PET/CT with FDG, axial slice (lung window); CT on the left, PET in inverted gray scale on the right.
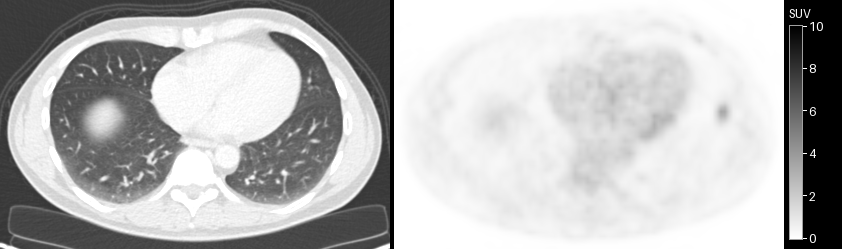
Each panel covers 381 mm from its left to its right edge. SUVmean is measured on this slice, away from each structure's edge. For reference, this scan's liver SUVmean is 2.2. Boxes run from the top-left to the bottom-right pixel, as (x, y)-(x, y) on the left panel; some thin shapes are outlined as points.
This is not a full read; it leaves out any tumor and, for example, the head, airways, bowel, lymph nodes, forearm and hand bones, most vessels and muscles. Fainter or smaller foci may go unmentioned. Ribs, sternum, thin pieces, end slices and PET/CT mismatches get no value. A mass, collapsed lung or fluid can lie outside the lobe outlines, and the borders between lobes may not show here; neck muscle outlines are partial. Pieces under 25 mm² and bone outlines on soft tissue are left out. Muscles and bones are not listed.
Chest.
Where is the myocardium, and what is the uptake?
Outline (273, 50) (289, 53) (298, 64) (301, 82) (295, 105) (275, 128) (261, 134) (242, 134) (240, 129) (269, 120) (279, 111) (290, 91) (290, 67) (284, 60) (273, 57) (265, 60) (238, 88) (223, 92) (218, 102) (214, 92) (246, 63); SUVmean about 1.7, below the liver.
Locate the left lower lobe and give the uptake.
At (225, 101)-(342, 203); SUVmean about 0.5, well below the liver.
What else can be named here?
Left atrium: (197, 106)-(239, 134); SUVmean about 1.7, below the liver
Aorta: (216, 144)-(238, 168); SUVmean about 1.7, below the liver
Right lower lobe: (49, 89)-(180, 196); SUVmean about 0.5, well below the liver
Right ventricle: (185, 41)-(267, 92); SUVmean about 1.4, below the liver
Right middle lobe: (53, 41)-(182, 99); SUVmean about 0.4, well below the liver
Right atrium: (153, 63)-(212, 128); SUVmean about 1.5, below the liver
Left ventricle: (219, 58)-(290, 128); SUVmean about 1.7, below the liver
Left upper lobe: outline (270, 32) (293, 36) (316, 52) (324, 62) (339, 100) (323, 100) (295, 108) (302, 83) (299, 64) (268, 37); SUVmean about 0.3, well below the liver
A focus of increased uptake lies in the left lung field, in or next to the left lower lobe, at (326, 109)-(331, 115); peak SUV 3.4 in this picture.